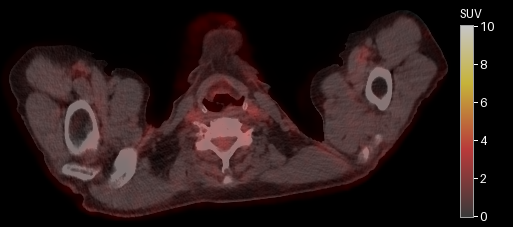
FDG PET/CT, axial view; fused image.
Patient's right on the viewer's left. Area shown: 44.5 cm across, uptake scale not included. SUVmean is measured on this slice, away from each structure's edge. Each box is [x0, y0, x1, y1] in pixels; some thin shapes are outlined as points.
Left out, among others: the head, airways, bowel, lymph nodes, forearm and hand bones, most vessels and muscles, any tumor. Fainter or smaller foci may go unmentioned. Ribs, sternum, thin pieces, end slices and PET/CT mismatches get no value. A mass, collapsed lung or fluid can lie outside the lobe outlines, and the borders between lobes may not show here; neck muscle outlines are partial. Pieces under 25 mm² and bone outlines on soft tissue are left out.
The slice passes through the middle of the neck.
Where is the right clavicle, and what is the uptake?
At [108, 148, 136, 186]; SUVmean 0.4.
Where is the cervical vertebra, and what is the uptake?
Outline 229,119 240,123 241,133 252,131 250,142 237,147 227,160 227,168 222,170 223,161 215,151 197,147 207,130 195,123 208,127 217,120 and [195, 131, 202, 136]; SUVmean 1.4.
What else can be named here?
Left clavicle: [361, 149, 367, 157]
Right deep back muscles (part): [189, 159, 216, 179]; SUVmean 1.0
Right humerus: [65, 99, 98, 156]; SUVmean 0.5
Right scapula: [62, 160, 98, 179]; SUVmean 0.6
Left deep back muscles (part): [235, 153, 260, 176]; SUVmean 0.8
Left humerus: [366, 67, 391, 110]; SUVmean 0.5